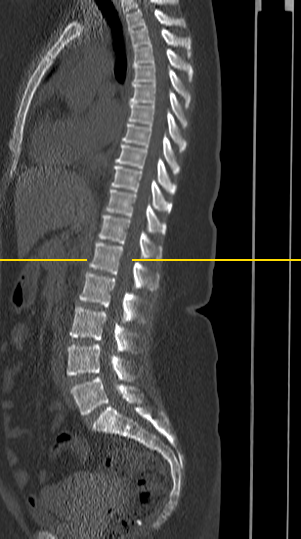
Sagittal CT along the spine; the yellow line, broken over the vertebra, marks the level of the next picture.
The line runs through the body of L1.
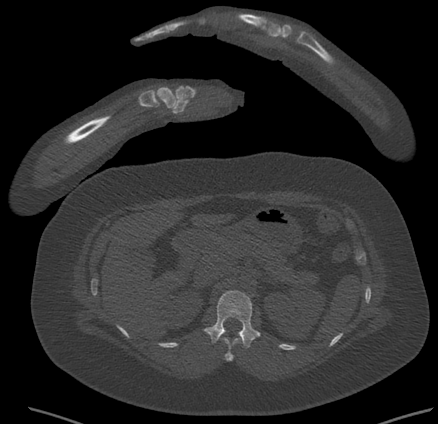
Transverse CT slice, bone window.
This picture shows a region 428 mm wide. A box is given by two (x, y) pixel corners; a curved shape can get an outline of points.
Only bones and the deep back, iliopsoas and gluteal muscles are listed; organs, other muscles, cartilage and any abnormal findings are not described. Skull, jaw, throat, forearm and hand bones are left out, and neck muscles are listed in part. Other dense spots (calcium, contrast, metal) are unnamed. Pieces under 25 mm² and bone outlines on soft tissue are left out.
Structures:
- Part of T12: (221, 338)-(240, 360)
- L1 vertebra: (206, 290)-(258, 348)
- Left deep back muscles: (236, 341)-(303, 379)
- Right deep back muscles: (159, 338)-(223, 375)
- Right psoas: (206, 307)-(212, 322)
- Right ribs: (92, 279)-(97, 295) and (116, 326)-(129, 337) and (159, 343)-(177, 346)
- Left ribs: (356, 252)-(366, 265) and (366, 289)-(369, 303) and (329, 333)-(342, 346) and (278, 344)-(294, 349)